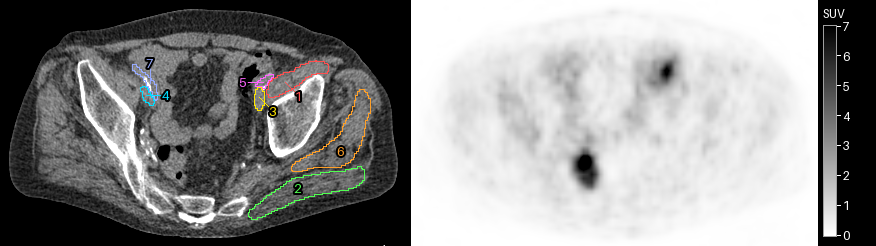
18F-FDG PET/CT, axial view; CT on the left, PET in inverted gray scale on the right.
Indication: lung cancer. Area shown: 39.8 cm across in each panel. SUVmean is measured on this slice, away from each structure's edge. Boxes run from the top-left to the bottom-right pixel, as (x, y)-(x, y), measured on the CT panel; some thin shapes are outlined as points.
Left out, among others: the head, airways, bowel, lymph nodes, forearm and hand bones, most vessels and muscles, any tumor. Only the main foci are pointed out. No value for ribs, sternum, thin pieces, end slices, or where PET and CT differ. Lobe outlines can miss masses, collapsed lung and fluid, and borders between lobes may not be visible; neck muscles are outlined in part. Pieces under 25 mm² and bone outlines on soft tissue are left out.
Pelvis.
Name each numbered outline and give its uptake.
1: left iliopsoas muscle, mean SUV 1.0
2: left gluteus maximus, mean SUV 0.5
3: left iliac vein
4: right iliac vein
5: left iliac artery
6: left gluteus medius, mean SUV 0.7
7: right iliac artery
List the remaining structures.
Right gluteus maximus: outline (45, 155) (97, 169) (123, 191) (133, 195) (147, 214) (137, 216) (108, 200) (46, 179) (38, 170) (38, 161); mean SUV 0.5
Right gluteus medius: (38, 83)-(107, 163); mean SUV 0.8
Left gluteus minimus: outline (337, 83) (344, 84) (347, 91) (347, 110) (316, 147) (302, 151) (322, 123); mean SUV 0.6
Right gluteus minimus: outline (61, 67) (70, 71) (80, 110) (102, 143) (81, 130) (66, 111) (58, 85); mean SUV 0.7
Right iliopsoas muscle: outline (86, 49) (96, 52) (136, 80) (139, 91) (133, 102) (121, 99) (94, 66) (78, 56) (78, 52); mean SUV 0.8
Left iliac bone: (268, 75)-(324, 156); mean SUV 0.8
Right iliac bone: (77, 60)-(142, 191); mean SUV 1.4
Sacrum: (175, 195)-(247, 225) and (143, 171)-(173, 213); mean SUV 0.7
There is increased uptake outside the named organs at (248, 61)-(262, 82) (peak above the display maximum of SUV 7). Uptake is also increased at (163, 150)-(186, 186) (peak above the display maximum of SUV 7).